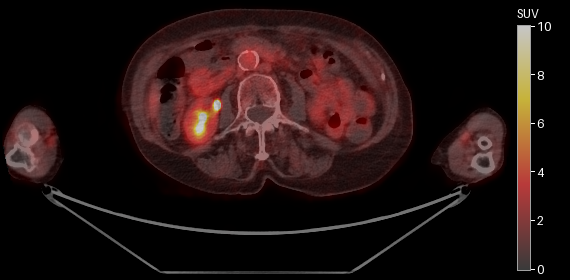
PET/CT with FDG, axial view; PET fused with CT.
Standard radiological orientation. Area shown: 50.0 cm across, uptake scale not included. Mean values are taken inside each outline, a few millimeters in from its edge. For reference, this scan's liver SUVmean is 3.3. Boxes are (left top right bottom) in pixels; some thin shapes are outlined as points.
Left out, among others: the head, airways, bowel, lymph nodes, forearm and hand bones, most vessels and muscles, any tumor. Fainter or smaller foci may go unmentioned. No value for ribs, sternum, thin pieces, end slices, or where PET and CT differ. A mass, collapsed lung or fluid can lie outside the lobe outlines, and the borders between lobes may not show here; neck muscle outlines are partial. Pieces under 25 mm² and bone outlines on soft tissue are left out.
Abdominal level.
[{"structure": "left kidney", "location": "(308 101 323 123)"}, {"structure": "right kidney", "location": "(183 98 217 143)", "uptake": "SUVmean about 5.2, above the liver"}, {"structure": "liver", "location": "(147 81 157 118)"}, {"structure": "aorta", "location": "(238 50 259 70)", "uptake": "SUVmean about 3.0, similar to the liver"}, {"structure": "left deep back muscles", "location": "(269 133 327 176)", "uptake": "SUVmean about 0.9"}, {"structure": "right deep back muscles", "location": "(200 137 254 179)", "uptake": "SUVmean about 0.9"}, {"structure": "left psoas", "location": "(289 84 304 119)", "uptake": "SUVmean about 0.8"}, {"structure": "right psoas", "location": "(220 92 232 123)", "uptake": "SUVmean about 0.9"}, {"structure": "vertebrae (parts of two levels)", "location": "outline 253,74 273,80 279,94 280,112 307,129 280,122 277,126 268,126 263,139 267,155 264,159 256,157 260,148 259,137 251,126 231,130 216,138 236,118 240,82 and (246 127 252 134)", "uptake": "SUVmean about 1.7"}]
Increased uptake in or close to the right kidney lies at (192 99 220 137); peak over SUV 10, where the scale ends.